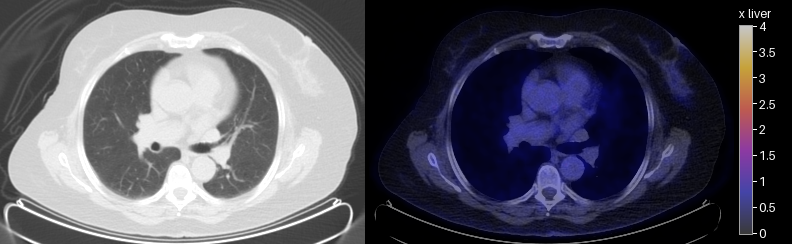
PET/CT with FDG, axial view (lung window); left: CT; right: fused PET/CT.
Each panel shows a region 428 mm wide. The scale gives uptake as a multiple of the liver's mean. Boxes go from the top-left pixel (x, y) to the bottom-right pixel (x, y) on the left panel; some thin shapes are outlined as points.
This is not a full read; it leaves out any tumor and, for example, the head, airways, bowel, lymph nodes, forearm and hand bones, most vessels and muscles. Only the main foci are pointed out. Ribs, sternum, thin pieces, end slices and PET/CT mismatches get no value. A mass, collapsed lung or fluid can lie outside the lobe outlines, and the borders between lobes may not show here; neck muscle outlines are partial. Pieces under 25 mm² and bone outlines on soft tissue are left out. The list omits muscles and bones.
Thoracic level.
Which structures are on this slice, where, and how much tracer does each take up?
Left lower lobe (203, 155) to (271, 198): mean uptake 0.3 times the liver's. Right lower lobe (95, 147) to (180, 198): mean uptake 0.3 times the liver's. Right middle lobe, (83, 51) to (166, 141), mean uptake 0.3 times the liver's. Left upper lobe (202, 48) to (278, 163): mean uptake 0.2 times the liver's. Right upper lobe (83, 134) to (136, 170) and (158, 51) to (176, 61): mean uptake 0.2 times the liver's. The right atrium is at (152, 74) to (166, 99). The aorta is at (162, 82) to (193, 111) and (192, 156) to (214, 180), mean uptake 0.7 times the liver's. Main pulmonary artery, (187, 66) to (218, 105), mean uptake 0.6 times the liver's. Pulmonary artery (142, 126) to (181, 142) and (218, 150) to (228, 161): mean uptake 0.7 times the liver's.